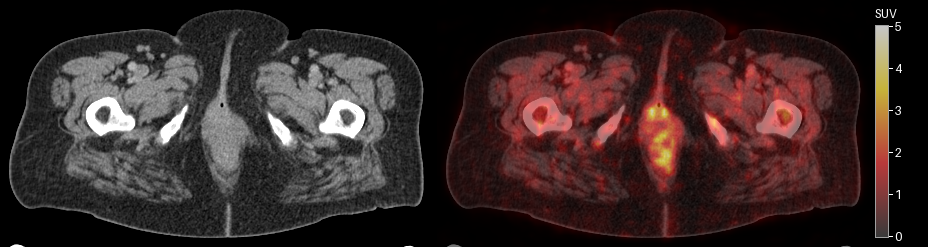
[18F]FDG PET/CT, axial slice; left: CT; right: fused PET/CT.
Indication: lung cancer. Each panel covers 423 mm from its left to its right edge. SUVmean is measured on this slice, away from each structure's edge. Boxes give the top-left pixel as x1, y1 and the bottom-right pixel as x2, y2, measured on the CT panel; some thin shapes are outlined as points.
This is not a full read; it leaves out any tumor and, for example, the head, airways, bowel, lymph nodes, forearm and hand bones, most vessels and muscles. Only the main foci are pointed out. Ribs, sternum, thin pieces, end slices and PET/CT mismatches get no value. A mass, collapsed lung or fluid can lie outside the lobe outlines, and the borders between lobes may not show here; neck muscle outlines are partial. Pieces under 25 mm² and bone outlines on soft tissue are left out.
Pelvic level.
Left gluteus maximus x1=288 y1=154 x2=379 y2=199: SUVmean about 0.7. The right gluteus maximus is at x1=73 y1=149 x2=186 y2=199, SUVmean about 0.6. The left ischium is at x1=267 y1=113 x2=291 y2=144. Right ischium at outline 185,105 187,107 179,127 163,143 160,138 161,128 174,118. Left femur, x1=320 y1=99 x2=363 y2=137, SUVmean about 1.6. The right femur is at x1=86 y1=97 x2=133 y2=134, SUVmean about 1.5.